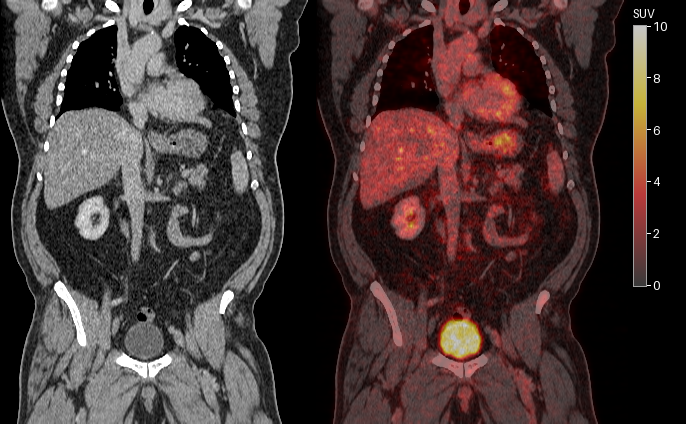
PET/CT with FDG, coronal reformat; CT on the left, PET fused with CT on the right.
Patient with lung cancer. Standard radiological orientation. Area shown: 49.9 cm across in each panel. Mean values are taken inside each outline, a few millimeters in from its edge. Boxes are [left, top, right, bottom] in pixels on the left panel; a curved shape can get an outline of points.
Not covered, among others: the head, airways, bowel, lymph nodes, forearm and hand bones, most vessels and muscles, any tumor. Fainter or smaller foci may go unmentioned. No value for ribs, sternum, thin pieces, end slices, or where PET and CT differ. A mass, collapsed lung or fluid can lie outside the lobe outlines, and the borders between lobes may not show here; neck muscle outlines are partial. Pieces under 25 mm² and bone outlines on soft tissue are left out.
The plane lies in the middle of the trunk.
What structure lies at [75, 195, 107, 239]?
Right kidney, SUVmean about 2.9.
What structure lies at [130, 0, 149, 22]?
Right thyroid lobe, SUVmean about 1.9.
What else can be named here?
Left ventricle: [162, 84, 194, 115]; SUVmean about 2.7
Left humerus: [238, 0, 249, 8]
Left external iliac artery: [168, 326, 174, 331]
Right upper lobe: [68, 26, 116, 78]; SUVmean about 0.8
Spleen: [230, 148, 248, 192]; SUVmean about 2.0
Portal and splenic vein: [181, 169, 189, 177]
Left ribs: [178, 19, 187, 25] and [200, 28, 206, 35] and [216, 41, 221, 48] and [224, 56, 229, 63] and [230, 71, 234, 78] and [233, 86, 237, 93] and [235, 101, 239, 112] and [242, 124, 246, 134] and [247, 152, 250, 158] and [251, 180, 257, 187]
Liver: [43, 109, 131, 207] and [141, 148, 142, 155]; SUVmean about 2.7
Left external iliac or femoral vein: [173, 330, 184, 346]; SUVmean about 1.4
Inferior vena cava: [121, 113, 146, 260]; SUVmean about 2.3
Pulmonary artery: [146, 54, 163, 74]; SUVmean about 2.3
Right iliopsoas: [69, 289, 109, 352] and [69, 360, 87, 385]; SUVmean about 0.8
Left iliopsoas: [186, 291, 225, 367]; SUVmean about 0.8
Left thyroid lobe: [150, 0, 163, 23]; SUVmean about 1.9
Right atrium: [129, 99, 145, 115] and [127, 94, 129, 97]; SUVmean about 1.3
Myocardium: outline 173,75 184,75 193,79 203,94 203,110 187,121 168,121 162,117 162,114 167,116 168,114 184,113 194,106 193,94 187,85 184,83 169,85 169,79; SUVmean about 3.5
Left ilium: [220, 289, 232, 312]; SUVmean about 2.1
Left adrenal gland: [171, 180, 185, 194]
Right ilium: outline 56,281 61,281 79,311 79,320 81,321 85,338 84,344 80,344 77,340 77,328 68,304 57,294 54,288; SUVmean about 1.6
Left atrium: [140, 83, 168, 112]; SUVmean about 2.4
Right clavicle: [105, 0, 117, 10]; SUVmean about 1.1
Pancreas: [188, 165, 207, 188]; SUVmean about 2.0
Right gluteus medius: [42, 302, 59, 340]; SUVmean about 0.6
Right ribs: [103, 21, 114, 27] and [87, 30, 93, 35] and [72, 41, 78, 48] and [66, 54, 71, 63] and [61, 69, 65, 76] and [59, 83, 62, 89] and [56, 96, 61, 104] and [51, 116, 53, 127] and [44, 143, 48, 151] and [37, 173, 40, 179]
Right middle lobe: [65, 75, 121, 102]; SUVmean about 0.7
Right gluteus minimus: [59, 300, 72, 340]; SUVmean about 0.6
Urinary bladder: [124, 325, 162, 359]; peak over SUV 10, where the scale ends
Right iliac vein: [112, 317, 118, 335]
Right pubic bone: [116, 353, 146, 376]; SUVmean about 1.6
Right lower lobe: [57, 96, 120, 117]; SUVmean about 0.4
Left upper lobe: [174, 26, 234, 115]; SUVmean about 0.8
Left pubic bone: [148, 355, 170, 376]; SUVmean about 1.7
Left clavicle: [178, 0, 190, 10]; SUVmean about 1.1
Stomach: [153, 129, 206, 157]; SUVmean about 3.5; in or next to it: peak SUV 6.4 in this picture
Aorta: [124, 36, 160, 83] and [150, 233, 154, 245]; SUVmean about 2.4
Right iliac artery: [112, 298, 121, 305]
Right humerus: [42, 0, 56, 8]
On PET there is increased uptake at [85, 220, 100, 230] and [89, 206, 97, 217], in or next to the right kidney (highest among them: peak SUV 6.5 in this picture).